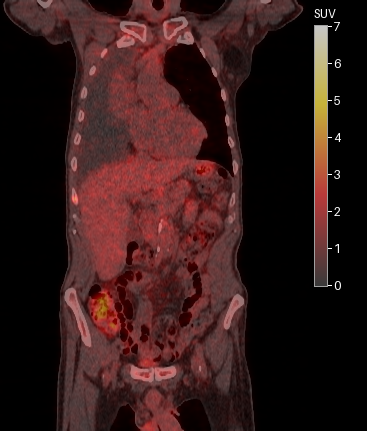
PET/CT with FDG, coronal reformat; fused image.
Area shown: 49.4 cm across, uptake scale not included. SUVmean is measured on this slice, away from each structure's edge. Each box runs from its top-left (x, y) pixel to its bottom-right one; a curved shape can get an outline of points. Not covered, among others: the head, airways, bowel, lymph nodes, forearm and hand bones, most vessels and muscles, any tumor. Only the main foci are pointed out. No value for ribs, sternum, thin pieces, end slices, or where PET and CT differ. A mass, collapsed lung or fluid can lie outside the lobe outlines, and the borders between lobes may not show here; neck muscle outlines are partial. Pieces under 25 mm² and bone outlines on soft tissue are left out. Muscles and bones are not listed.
The plane lies in the front part of the trunk.
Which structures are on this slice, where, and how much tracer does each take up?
| Structure | Location | Uptake |
|---|---|---|
| urinary bladder | (140, 360) to (153, 366) | - |
| gallbladder | (127, 216) to (141, 243) | SUVmean 1.3 |
| liver | (78, 157) to (198, 280) | SUVmean 1.7 |
| left lower lobe | (196, 139) to (232, 173) | SUVmean 0.3 |
| left upper lobe | (164, 45) to (226, 143) | SUVmean 0.3 |
| pancreas | (162, 180) to (190, 211) | SUVmean 1.5 |
| stomach | (189, 161) to (212, 179) | SUVmean 2.0 |
| left thyroid lobe | (157, 11) to (162, 18) | - |
| right thyroid lobe | (152, 9) to (156, 18) | - |
| myocardium | outline (173, 109) (187, 109) (193, 112) (205, 127) (207, 136) (198, 151) (193, 155) (169, 153) (162, 143) (161, 126) (170, 143) (178, 150) (193, 150) (201, 136) (200, 127) (189, 115) (173, 115) | SUVmean 1.2 |
| right atrium | (128, 105) to (158, 149) | SUVmean 1.2 |
| left ventricle | (161, 112) to (200, 149) | SUVmean 1.3 |
| right ventricle | (153, 131) to (165, 151) | - |
| aorta | (156, 217) to (170, 256) and outline (149, 62) (158, 62) (160, 64) (157, 87) (158, 95) (163, 101) (164, 110) (157, 117) (154, 117) (157, 104) (156, 88) (145, 68) | SUVmean 1.4 |
| left external iliac or femoral artery | (194, 343) to (205, 378) | - |
| right femoral artery | (102, 371) to (108, 381) | - |
| right external iliac artery | (111, 339) to (118, 348) | - |
| right common iliac artery | (154, 259) to (160, 267) | - |
| left external iliac or femoral vein | (191, 354) to (198, 376) | - |
| right external iliac or femoral vein | (110, 347) to (118, 378) | - |
| inferior vena cava | (134, 150) to (150, 164) | SUVmean 1.5 |
| portal and splenic vein | (129, 193) to (153, 201) | - |
| pulmonary artery | (159, 82) to (177, 104) | SUVmean 1.0 |
Further areas of uptake in the abdomen or pelvis: (100, 300) to (102, 303); peak SUV 4.1 in this picture.